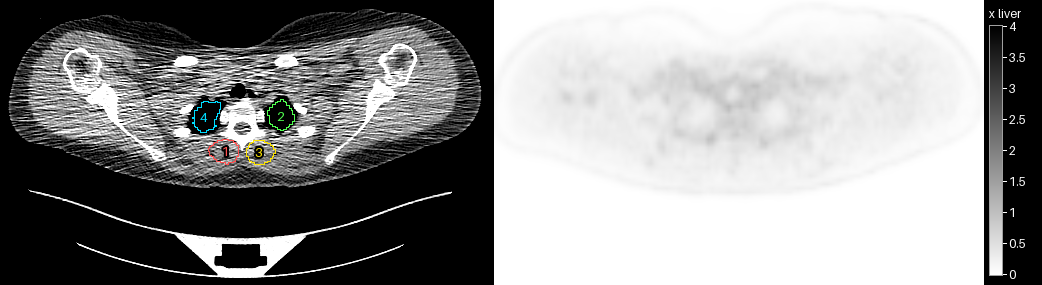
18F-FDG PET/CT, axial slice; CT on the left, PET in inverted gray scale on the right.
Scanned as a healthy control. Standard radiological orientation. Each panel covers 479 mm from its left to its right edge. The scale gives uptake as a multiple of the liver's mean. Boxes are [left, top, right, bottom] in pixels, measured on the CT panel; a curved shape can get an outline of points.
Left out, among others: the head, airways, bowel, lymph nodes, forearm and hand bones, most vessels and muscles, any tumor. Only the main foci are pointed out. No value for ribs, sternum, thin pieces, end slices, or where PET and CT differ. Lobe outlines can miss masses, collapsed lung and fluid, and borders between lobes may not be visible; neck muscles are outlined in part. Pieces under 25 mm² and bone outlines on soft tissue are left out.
Lower neck and top of the chest.
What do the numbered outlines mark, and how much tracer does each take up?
1: right paraspinal muscles, about 0.4 x liver
2: upper lobe of the left lung
3: left paraspinal muscles, about 0.4 x liver
4: upper lobe of the right lung
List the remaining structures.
Left clavicle: [274, 55, 297, 66]
Right clavicle: [174, 56, 198, 66]
Left humerus: [378, 43, 416, 88]; about 0.3 x liver
Right humerus: [63, 48, 101, 94]; about 0.3 x liver
Left scapula: outline 376,79 394,89 393,97 382,103 364,127 328,162 327,156 362,124 364,95; about 0.4 x liver
Right scapula: outline 101,82 109,83 123,93 119,114 124,127 139,140 159,150 162,153 160,159 154,158 112,122 101,106 87,101 86,95; about 0.4 x liver
Vertebrae (parts of two levels): [231, 102, 248, 107] and [220, 109, 264, 148]
Right ribs: [180, 105, 192, 113] and [220, 112, 226, 122] and [174, 128, 188, 136]
Left ribs: [294, 103, 305, 113] and [258, 112, 263, 121] and [300, 126, 313, 136]